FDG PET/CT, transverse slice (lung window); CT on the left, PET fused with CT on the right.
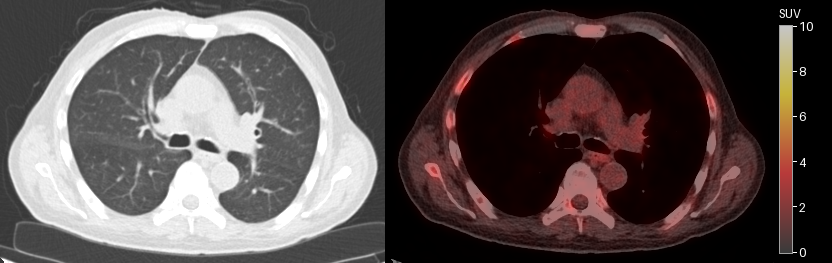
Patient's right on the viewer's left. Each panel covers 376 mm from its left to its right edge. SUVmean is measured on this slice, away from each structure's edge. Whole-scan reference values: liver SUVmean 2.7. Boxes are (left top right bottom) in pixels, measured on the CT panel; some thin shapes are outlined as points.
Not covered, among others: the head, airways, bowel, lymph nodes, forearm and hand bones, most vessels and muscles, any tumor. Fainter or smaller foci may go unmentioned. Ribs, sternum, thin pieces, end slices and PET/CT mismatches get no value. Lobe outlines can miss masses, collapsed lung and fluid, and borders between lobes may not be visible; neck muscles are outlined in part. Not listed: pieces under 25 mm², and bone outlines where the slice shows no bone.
The slice passes through the chest.
Outlined structures:
Left lower lobe: (218 152 307 223); SUVmean about 0.4, well below the liver
Right lower lobe: (72 142 191 215); SUVmean about 0.4, well below the liver
Left upper lobe: (198 33 319 172); SUVmean about 0.4, well below the liver
Right upper lobe: (67 35 203 148); SUVmean about 0.4, well below the liver
Aorta: (175 75 213 112) and (211 161 237 189); SUVmean about 1.7, below the liver
Pulmonary artery: (209 101 251 151) and (164 124 182 131); SUVmean about 1.7, below the liver
Left deep back muscles: (195 218 226 237); SUVmean about 1.0
Right deep back muscles: (154 216 186 235); SUVmean about 1.1
Left scapula: (302 166 350 215)
Right scapula: outline 38,163 48,165 54,183 64,199 72,207 83,212 85,216 70,208 61,199 52,180 37,170 36,165
Sternum: (187 24 216 36)
Vertebrae (parts of two levels): (178 164 205 177) and outline 178,175 184,189 189,184 197,186 203,178 206,179 205,203 222,216 225,221 222,228 205,215 195,214 200,198 193,192 187,192 180,199 186,212 178,212 159,225 155,223 155,216 175,201 and (187 218 193 231); SUVmean about 1.7
Right ribs: (114 39 123 46) and (66 72 82 94) and (58 112 65 129) and (61 142 71 168) and outline 81,182 99,199 103,214 106,217 101,217 87,203 78,188 78,184 and (161 188 173 209)
Left ribs: (271 35 296 60) and (317 95 327 117) and (318 133 325 154) and (306 169 317 194) and (208 192 217 209) and (272 204 300 229)